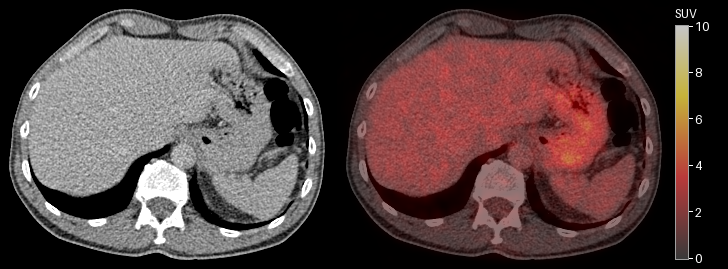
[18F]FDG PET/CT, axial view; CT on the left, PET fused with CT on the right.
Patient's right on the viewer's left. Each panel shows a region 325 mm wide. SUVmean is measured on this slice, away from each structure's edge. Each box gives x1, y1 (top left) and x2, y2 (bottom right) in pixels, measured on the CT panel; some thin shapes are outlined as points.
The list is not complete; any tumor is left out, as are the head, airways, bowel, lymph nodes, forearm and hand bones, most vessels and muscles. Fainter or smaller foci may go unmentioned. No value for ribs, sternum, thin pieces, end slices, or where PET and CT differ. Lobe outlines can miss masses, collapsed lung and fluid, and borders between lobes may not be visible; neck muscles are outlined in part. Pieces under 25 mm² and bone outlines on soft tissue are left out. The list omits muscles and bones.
Level of the lung bases and upper abdomen.
The liver is at x1=28 y1=36 x2=237 y2=195, SUVmean 2.3. The left lower lobe is at outline 193,177 207,212 215,216 221,224 205,218 193,204 190,193 190,180 and x1=227 y1=223 x2=252 y2=228. Right lower lobe, outline 164,148 163,153 144,163 126,205 109,215 97,218 71,215 51,204 36,184 38,182 73,199 97,196 115,188 141,157, SUVmean 0.6. The left upper lobe is at x1=255 y1=52 x2=277 y2=71. Spleen x1=213 y1=154 x2=298 y2=219: SUVmean 1.8. The stomach is at x1=190 y1=65 x2=271 y2=176, SUVmean 3.2; within 1 cm of its outline or inside it: peak SUV 4.9 in this picture. The aorta is at x1=170 y1=143 x2=195 y2=167, SUVmean 1.7. Inferior vena cava at x1=139 y1=137 x2=154 y2=150.